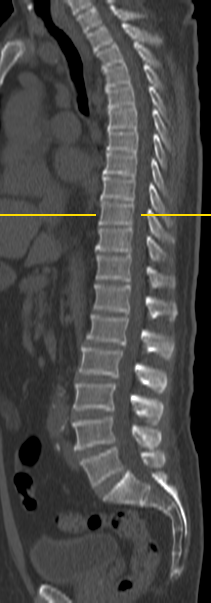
The yellow line on this side view shows where the following axial slice lies.
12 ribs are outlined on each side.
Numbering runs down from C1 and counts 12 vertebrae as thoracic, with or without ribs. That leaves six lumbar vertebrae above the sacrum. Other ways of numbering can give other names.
The line runs through the body of T10.
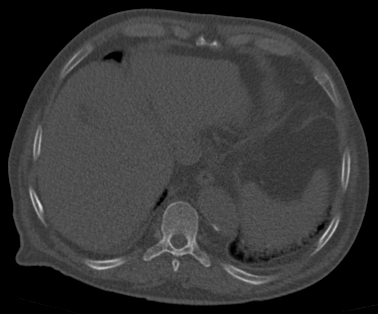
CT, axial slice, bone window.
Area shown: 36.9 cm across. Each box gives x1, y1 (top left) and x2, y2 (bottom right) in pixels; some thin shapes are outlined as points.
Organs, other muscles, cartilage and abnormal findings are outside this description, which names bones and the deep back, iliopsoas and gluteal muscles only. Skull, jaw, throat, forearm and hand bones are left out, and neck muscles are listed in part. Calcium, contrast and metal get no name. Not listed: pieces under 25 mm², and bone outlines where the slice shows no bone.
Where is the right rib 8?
At x1=33 y1=126 x2=41 y2=160.
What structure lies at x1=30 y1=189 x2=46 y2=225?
Right rib 9.
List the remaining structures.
Left paraspinal muscles: x1=179 y1=258 x2=233 y2=289
T10: x1=144 y1=201 x2=209 y2=266
Right rib 10: x1=85 y1=256 x2=124 y2=269
Left rib 7: x1=314 y1=75 x2=338 y2=105
Part of T9: x1=173 y1=258 x2=178 y2=269
Left rib 8: x1=341 y1=152 x2=349 y2=191
Left rib 9: x1=311 y1=216 x2=338 y2=255
Right paraspinal muscles: x1=122 y1=256 x2=170 y2=280
Left rib 10: outline 221,263 229,264 250,275 264,276 265,278 267,276 269,279 260,283 247,282 230,274
Right rib 7: x1=60 y1=52 x2=87 y2=77